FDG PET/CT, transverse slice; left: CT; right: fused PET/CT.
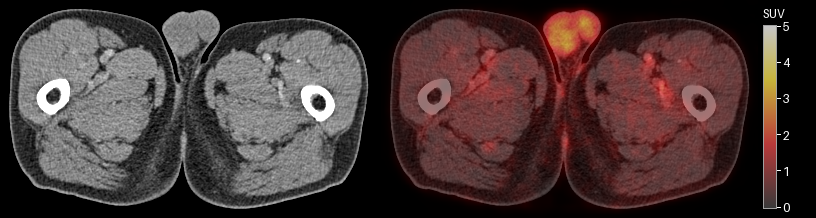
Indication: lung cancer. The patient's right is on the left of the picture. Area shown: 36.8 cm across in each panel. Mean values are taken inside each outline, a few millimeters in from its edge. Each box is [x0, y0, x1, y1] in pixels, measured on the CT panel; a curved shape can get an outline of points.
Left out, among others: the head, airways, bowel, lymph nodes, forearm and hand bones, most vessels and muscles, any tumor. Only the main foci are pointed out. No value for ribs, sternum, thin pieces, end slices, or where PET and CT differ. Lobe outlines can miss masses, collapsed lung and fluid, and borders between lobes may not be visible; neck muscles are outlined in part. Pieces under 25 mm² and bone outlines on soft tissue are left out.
Level of the upper thighs, below the pelvic bones.
On this slice:
Left gluteus maximus: [245, 130, 328, 189]; mean SUV 0.6
Right gluteus maximus: [41, 130, 117, 183]; mean SUV 0.5
Left femur: [301, 85, 334, 121]; mean SUV 0.6
Right femur: [37, 78, 69, 114]; mean SUV 0.5